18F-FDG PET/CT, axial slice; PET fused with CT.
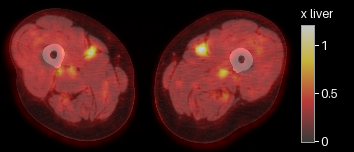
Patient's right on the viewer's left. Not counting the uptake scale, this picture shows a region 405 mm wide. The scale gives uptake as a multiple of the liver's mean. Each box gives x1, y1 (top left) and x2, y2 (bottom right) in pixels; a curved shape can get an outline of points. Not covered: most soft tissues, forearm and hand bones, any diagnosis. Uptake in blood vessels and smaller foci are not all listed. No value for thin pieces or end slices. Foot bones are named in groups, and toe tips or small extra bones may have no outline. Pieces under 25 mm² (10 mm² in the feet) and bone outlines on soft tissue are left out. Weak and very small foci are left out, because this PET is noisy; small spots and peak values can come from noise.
Thigh level.
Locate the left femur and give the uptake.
At x1=230 y1=48 x2=252 y2=72; mean uptake 0.2 times the liver's.
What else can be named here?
Right femur: x1=42 y1=43 x2=64 y2=67; mean uptake 0.2 times the liver's